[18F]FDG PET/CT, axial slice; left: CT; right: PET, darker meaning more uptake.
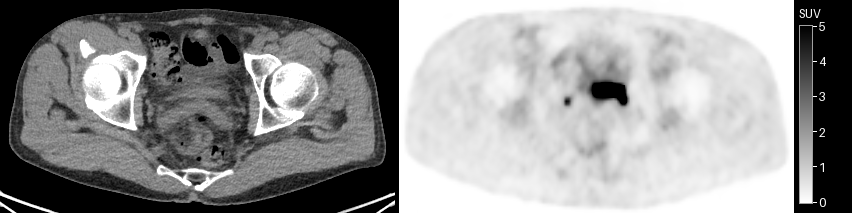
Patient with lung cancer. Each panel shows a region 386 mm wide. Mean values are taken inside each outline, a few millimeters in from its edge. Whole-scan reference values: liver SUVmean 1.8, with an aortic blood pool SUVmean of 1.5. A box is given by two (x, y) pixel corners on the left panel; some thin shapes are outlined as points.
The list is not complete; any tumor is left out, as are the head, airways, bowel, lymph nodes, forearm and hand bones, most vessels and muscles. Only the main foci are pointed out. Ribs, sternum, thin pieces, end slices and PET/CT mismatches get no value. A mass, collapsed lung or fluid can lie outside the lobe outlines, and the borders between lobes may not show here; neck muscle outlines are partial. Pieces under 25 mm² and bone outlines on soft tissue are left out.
Pelvic level.
Bladder at (204, 87)-(221, 95). Left external iliac or femoral artery: (266, 31)-(277, 41). Right external iliac or femoral artery: (118, 28)-(128, 36). Left external iliac or femoral vein at (252, 36)-(265, 50). Right external iliac or femoral vein: (128, 34)-(140, 49). Left gluteus maximus (218, 131)-(370, 191): mean SUV 0.5. Right gluteus maximus (26, 123)-(162, 186): mean SUV 0.5. Left gluteus medius at (324, 103)-(355, 136). Right gluteus medius, (23, 70)-(70, 131), mean SUV 0.6. Left gluteus minimus at (314, 77)-(340, 120). The right gluteus minimus is at outline (58, 70) (66, 85) (93, 114) (93, 118) (77, 114) (57, 98) (55, 87), mean SUV 0.7. Left iliopsoas muscle (271, 33)-(318, 58): mean SUV 0.7. The right iliopsoas muscle is at (64, 23)-(125, 52), mean SUV 0.7. Left pelvic bone around the acetabulum, (244, 54)-(302, 134), mean SUV 1.2. Right iliac bone and acetabulum (86, 51)-(145, 129): mean SUV 1.1. Right pelvic bone around the acetabulum: (80, 40)-(93, 57). Sacrum (157, 166)-(232, 189): mean SUV 0.9. Left femur, (271, 62)-(317, 109), mean SUV 0.3. Right femur (83, 65)-(120, 98): mean SUV 0.2.